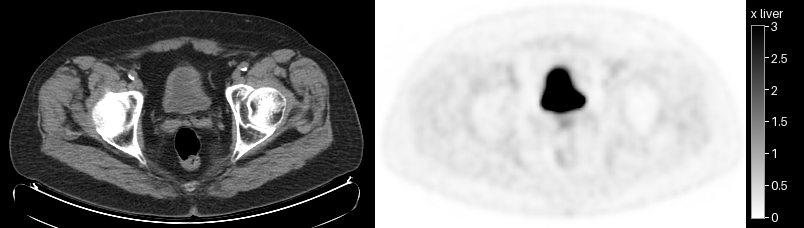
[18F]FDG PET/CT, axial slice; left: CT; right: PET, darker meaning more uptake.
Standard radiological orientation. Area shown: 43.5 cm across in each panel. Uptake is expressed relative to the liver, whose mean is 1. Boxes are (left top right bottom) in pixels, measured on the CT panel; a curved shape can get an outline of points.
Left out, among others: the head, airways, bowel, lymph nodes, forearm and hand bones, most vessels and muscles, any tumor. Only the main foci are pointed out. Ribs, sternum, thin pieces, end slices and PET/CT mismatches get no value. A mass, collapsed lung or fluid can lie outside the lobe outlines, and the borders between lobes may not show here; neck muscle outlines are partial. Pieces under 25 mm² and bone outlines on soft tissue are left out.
Pelvic level.
[{"structure": "urinary bladder", "location": "(163 67 210 113)", "uptake": "peak above 3 times the liver's mean, the top of the scale"}, {"structure": "left external iliac or femoral artery", "location": "(239 62 247 70)"}, {"structure": "right external iliac or femoral artery", "location": "(128 70 136 79)"}, {"structure": "left external iliac or femoral vein", "location": "(232 70 240 79)"}, {"structure": "right external iliac or femoral vein", "location": "(133 78 142 89)"}, {"structure": "left gluteus maximus", "location": "outline 320,128 328,130 329,142 303,163 230,196 216,196 211,193 210,187 217,180 240,165", "uptake": "mean uptake 0.3 times the liver's"}, {"structure": "right gluteus maximus", "location": "outline 51,136 101,152 128,165 166,186 170,195 156,197 134,192 79,170 46,151 45,145", "uptake": "mean uptake 0.3 times the liver's"}, {"structure": "left gluteus medius", "location": "(302 80 321 131)"}, {"structure": "right gluteus medius", "location": "(39 79 72 137)", "uptake": "mean uptake 0.4 times the liver's"}, {"structure": "left gluteus minimus", "location": "(290 73 303 122)"}, {"structure": "right gluteus minimus", "location": "outline 76,85 80,88 84,114 96,136 81,128 71,112 69,105", "uptake": "mean uptake 0.3 times the liver's"}, {"structure": "left iliopsoas", "location": "(244 57 279 85)", "uptake": "mean uptake 0.3 times the liver's"}, {"structure": "right iliopsoas", "location": "(91 63 127 91)", "uptake": "mean uptake 0.4 times the liver's"}, {"structure": "left hip bone around the acetabulum", "location": "(227 84 274 160)", "uptake": "mean uptake 0.3 times the liver's"}, {"structure": "right hip bone around the acetabulum", "location": "(99 92 141 159)", "uptake": "mean uptake 0.3 times the liver's"}, {"structure": "left femur", "location": "(247 86 285 129)", "uptake": "mean uptake 0.1 times the liver's"}, {"structure": "right femur", "location": "(92 98 124 129)", "uptake": "mean uptake 0.2 times the liver's"}]